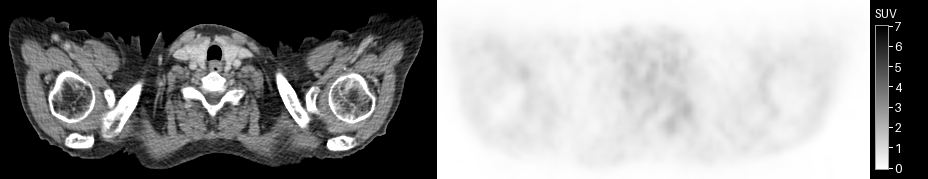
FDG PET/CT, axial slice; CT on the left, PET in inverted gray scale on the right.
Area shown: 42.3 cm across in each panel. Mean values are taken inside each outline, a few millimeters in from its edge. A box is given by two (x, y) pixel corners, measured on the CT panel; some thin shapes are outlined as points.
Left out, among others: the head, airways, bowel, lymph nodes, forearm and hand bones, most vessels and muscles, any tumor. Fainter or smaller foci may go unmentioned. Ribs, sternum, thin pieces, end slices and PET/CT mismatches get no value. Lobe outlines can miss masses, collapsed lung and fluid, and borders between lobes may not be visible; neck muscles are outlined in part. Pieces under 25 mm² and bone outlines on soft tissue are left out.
Level of the lower cervical spine.
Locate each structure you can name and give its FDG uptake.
On this slice:
- Left thyroid lobe: (222, 43)-(238, 69)
- Right thyroid lobe: (188, 40)-(209, 68); SUVmean about 1.2
- Left deep back muscles (part): (219, 111)-(243, 133); SUVmean about 1.4
- Right deep back muscles (part): (178, 108)-(203, 133); SUVmean about 0.7
- Left clavicle: (278, 76)-(311, 127); SUVmean about 0.6
- Right clavicle: (98, 85)-(139, 135); SUVmean about 0.6
- Left humerus: (329, 73)-(374, 123); SUVmean about 0.4
- Right humerus: (49, 70)-(94, 123); SUVmean about 0.4
- Left scapula: (328, 135)-(353, 149) and (305, 88)-(322, 116); SUVmean about 0.6
- Right scapula: (66, 133)-(93, 147) and (105, 91)-(116, 109); SUVmean about 0.6
- Cervical vertebrae (parts of two levels): (202, 73)-(224, 91) and outline (187, 87) (203, 96) (208, 105) (218, 105) (222, 98) (233, 90) (242, 90) (244, 94) (235, 104) (229, 100) (225, 101) (213, 115) (198, 98) (184, 97) (182, 89)